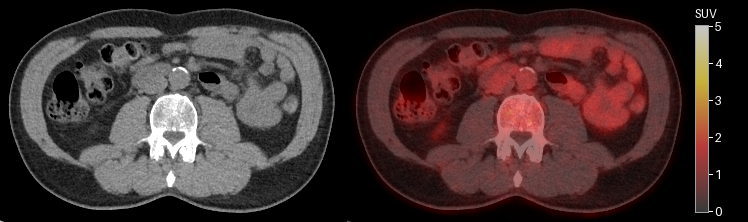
FDG PET/CT, transverse slice; CT on the left, PET fused with CT on the right.
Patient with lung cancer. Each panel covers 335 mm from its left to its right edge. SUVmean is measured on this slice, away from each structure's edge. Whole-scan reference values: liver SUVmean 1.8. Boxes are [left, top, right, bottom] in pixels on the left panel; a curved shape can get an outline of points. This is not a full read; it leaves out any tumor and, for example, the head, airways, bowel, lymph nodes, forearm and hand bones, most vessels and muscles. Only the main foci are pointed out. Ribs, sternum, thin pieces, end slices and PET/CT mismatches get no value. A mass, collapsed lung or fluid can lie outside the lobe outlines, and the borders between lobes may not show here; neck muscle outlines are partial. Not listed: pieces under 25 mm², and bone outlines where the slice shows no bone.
Abdomen.
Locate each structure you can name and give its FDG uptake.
[{"structure": "aorta", "location": "[169, 67, 190, 87]", "uptake": "SUVmean 1.4, below the liver"}, {"structure": "inferior vena cava", "location": "[143, 76, 167, 93]", "uptake": "SUVmean 1.4, below the liver"}, {"structure": "left deep back muscles", "location": "[178, 152, 245, 194]", "uptake": "SUVmean 0.5"}, {"structure": "right deep back muscles", "location": "[98, 155, 165, 193]", "uptake": "SUVmean 0.6"}, {"structure": "left psoas", "location": "[199, 97, 237, 143]", "uptake": "SUVmean 0.6"}, {"structure": "right psoas", "location": "[111, 98, 147, 146]", "uptake": "SUVmean 0.6"}, {"structure": "vertebrae (parts of two levels)", "location": "[144, 94, 198, 161] and [158, 147, 163, 155] and [179, 147, 187, 159] and [167, 173, 174, 185]", "uptake": "SUVmean 1.6"}]